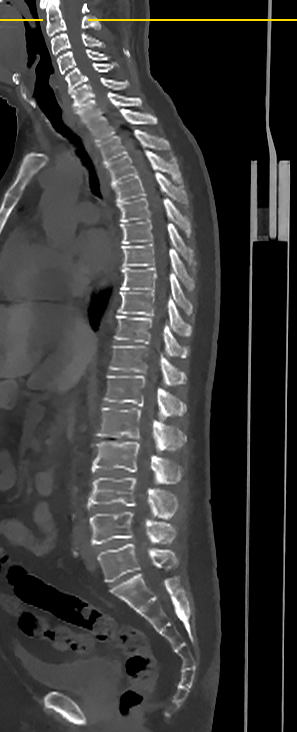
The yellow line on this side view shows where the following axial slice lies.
The slice is at C2.
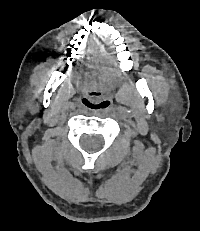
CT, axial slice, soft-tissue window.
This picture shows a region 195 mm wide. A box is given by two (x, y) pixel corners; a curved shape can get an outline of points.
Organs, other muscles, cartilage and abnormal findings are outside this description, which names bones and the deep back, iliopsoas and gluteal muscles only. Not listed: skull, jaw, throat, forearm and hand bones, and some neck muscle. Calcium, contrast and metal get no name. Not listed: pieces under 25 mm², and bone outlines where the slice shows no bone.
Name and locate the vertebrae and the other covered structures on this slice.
C2 vertebra: (66, 116)-(118, 170)